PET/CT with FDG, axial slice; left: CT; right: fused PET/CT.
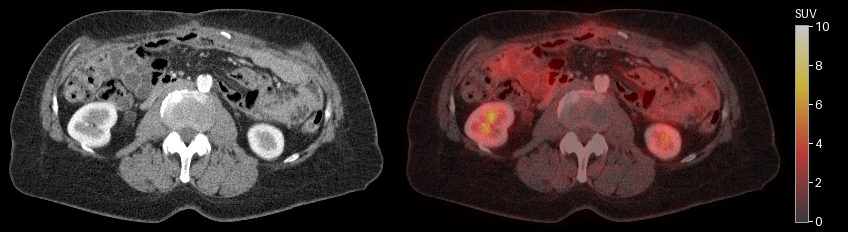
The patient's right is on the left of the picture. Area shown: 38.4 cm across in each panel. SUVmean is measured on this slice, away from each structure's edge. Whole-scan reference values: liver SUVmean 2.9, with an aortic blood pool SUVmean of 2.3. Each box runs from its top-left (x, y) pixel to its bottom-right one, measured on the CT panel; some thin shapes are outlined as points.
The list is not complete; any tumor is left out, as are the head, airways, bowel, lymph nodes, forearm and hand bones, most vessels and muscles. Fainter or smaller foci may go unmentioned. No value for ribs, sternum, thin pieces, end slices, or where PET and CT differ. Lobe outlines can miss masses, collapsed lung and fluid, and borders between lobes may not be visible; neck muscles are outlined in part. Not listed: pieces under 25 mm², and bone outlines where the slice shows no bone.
The slice passes through the abdomen.
The left kidney is at (248, 123) to (283, 159), SUVmean 3.3, similar to the liver. The right kidney is at (68, 101) to (117, 147), SUVmean 3.5, above the liver. The aorta is at (196, 75) to (212, 91). Left deep back muscles (193, 151) to (253, 194): SUVmean 0.8. Right deep back muscles (122, 148) to (178, 188): SUVmean 0.9. Left psoas (214, 106) to (235, 140): SUVmean 1.2. The right psoas is at (138, 103) to (160, 136), SUVmean 1.1. Vertebrae (parts of two levels), outline (176, 91) (197, 91) (201, 99) (170, 102) (164, 108) (162, 116) (162, 103) (168, 94) and (162, 132) to (178, 151) and (196, 134) to (210, 151) and outline (176, 140) (187, 148) (197, 140) (206, 149) (201, 154) (194, 151) (190, 157) (187, 181) (181, 179) (181, 155) (178, 151) (168, 150) (168, 146), SUVmean 1.1. Right ribs: (54, 100) to (56, 113) and (82, 144) to (95, 153). Left rib at (285, 154) to (298, 161).
On PET there is increased uptake at (266, 135) to (271, 143), in or next to the left kidney (peak SUV 5.0 in this picture). On PET there is increased uptake at (83, 109) to (102, 133), in or next to the right kidney (peak SUV 6.9 in this picture).